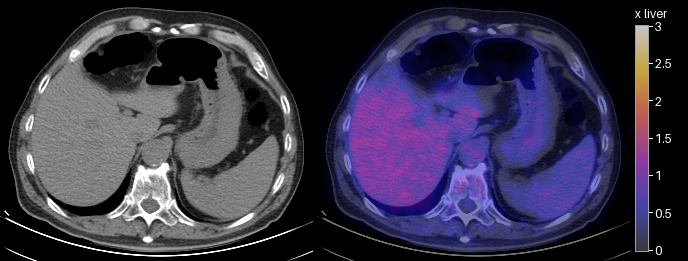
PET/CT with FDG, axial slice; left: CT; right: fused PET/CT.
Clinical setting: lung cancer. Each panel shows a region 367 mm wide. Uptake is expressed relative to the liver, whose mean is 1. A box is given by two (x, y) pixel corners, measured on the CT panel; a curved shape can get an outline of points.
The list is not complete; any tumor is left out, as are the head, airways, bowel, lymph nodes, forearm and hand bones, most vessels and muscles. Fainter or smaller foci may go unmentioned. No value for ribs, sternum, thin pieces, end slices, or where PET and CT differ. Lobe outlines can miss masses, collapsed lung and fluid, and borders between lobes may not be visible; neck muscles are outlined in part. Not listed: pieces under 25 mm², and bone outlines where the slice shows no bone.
Level of the lung bases and upper abdomen.
The liver is at (31, 60)-(178, 204), mean uptake on this slice 1.0 times the whole liver's mean. The left lower lobe is at (181, 208)-(192, 217). The right lower lobe is at outline (127, 176) (129, 178) (124, 194) (108, 212) (74, 213) (56, 201) (75, 208) (90, 208) (102, 204) (120, 189). Spleen (181, 136)-(277, 218): mean uptake 0.6 times the liver's. Stomach, (140, 37)-(242, 167), mean uptake 0.4 times the liver's. The aorta is at (141, 140)-(169, 164), mean uptake 0.8 times the liver's. Inferior vena cava: (134, 136)-(139, 141). Portal and splenic vein at (123, 109)-(130, 116). Left deep back muscles (153, 223)-(201, 239): mean uptake 0.3 times the liver's. The right deep back muscles are at (94, 220)-(144, 236), mean uptake 0.5 times the liver's. The vertebrae (parts of two levels) are at (123, 169)-(175, 225) and (143, 237)-(151, 241), mean uptake 0.8 times the liver's. The right ribs are at (39, 76)-(48, 93) and (26, 116)-(32, 131) and (27, 155)-(33, 173) and (108, 196)-(129, 217) and (48, 200)-(66, 217). The left ribs are at (255, 58)-(267, 79) and (281, 97)-(289, 114) and (285, 135)-(290, 151) and (273, 175)-(282, 193) and (171, 200)-(193, 224) and (228, 214)-(252, 227).